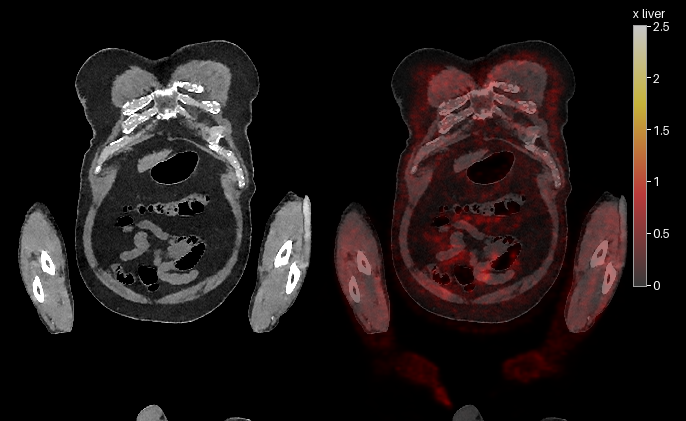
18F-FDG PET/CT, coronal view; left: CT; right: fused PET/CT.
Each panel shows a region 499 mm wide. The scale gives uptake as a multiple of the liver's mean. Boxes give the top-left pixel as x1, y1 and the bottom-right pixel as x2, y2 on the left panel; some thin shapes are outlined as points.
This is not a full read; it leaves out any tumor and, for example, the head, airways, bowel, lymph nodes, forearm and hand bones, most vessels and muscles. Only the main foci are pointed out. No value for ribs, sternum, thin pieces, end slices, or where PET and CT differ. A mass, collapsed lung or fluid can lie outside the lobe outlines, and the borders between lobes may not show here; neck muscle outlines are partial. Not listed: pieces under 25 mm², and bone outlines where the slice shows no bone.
The plane lies in the front part of the trunk.
[{"structure": "liver", "location": "x1=136 y1=146 x2=172 y2=171"}, {"structure": "stomach with its contents", "location": "x1=149 y1=149 x2=199 y2=184", "uptake": "about 0.1 x liver"}, {"structure": "sternum", "location": "x1=154 y1=80 x2=179 y2=119"}]